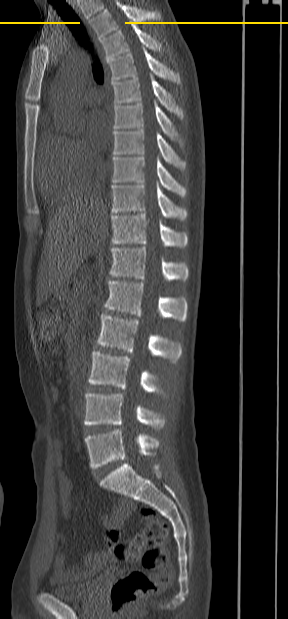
Sagittal CT along the spine; the yellow line, broken over the vertebra, marks the level of the next picture.
The line crosses the T3 vertebral body.
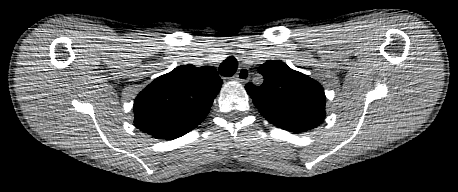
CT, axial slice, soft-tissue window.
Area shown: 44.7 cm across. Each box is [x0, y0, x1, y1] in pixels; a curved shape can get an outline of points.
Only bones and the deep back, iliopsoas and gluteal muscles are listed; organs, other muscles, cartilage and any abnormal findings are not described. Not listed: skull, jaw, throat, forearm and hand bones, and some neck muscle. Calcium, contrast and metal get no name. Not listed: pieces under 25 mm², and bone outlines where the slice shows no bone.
The T3 vertebra is at [219, 82, 248, 111] and [215, 120, 236, 135] and [242, 119, 253, 124]. Left rib 1: [287, 60, 308, 73]. Left rib 2: [326, 91, 332, 98]. Left rib 3 at [327, 115, 334, 126]. The left rib 4 is at [270, 129, 309, 145]. Right rib 1 at [153, 63, 175, 76]. Right rib 2 at [124, 102, 131, 110]. The right rib 3 is at [124, 123, 132, 133]. Right rib 4 at [153, 132, 198, 150]. Left clavicle: [263, 27, 291, 43]. Right clavicle: [163, 33, 193, 45]. Left humerus: [379, 29, 409, 64]. The right humerus is at [49, 37, 74, 68]. Left scapula: outline 379,80 386,85 384,96 367,106 354,136 331,152 353,134 363,113 366,96 and [306, 154, 328, 168]. The right scapula is at outline 73,100 89,103 92,107 95,121 106,140 114,148 136,156 151,170 151,172 147,172 136,158 115,150 106,144 100,136 93,120 87,114 79,112 74,107 72,103. Left paraspinal muscles at [238, 128, 268, 157]. The right paraspinal muscles are at [199, 128, 229, 157].